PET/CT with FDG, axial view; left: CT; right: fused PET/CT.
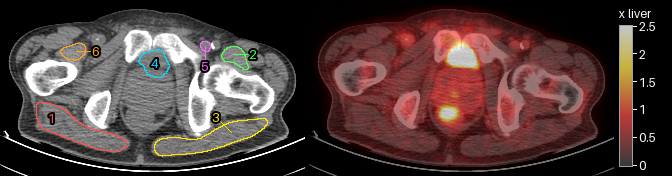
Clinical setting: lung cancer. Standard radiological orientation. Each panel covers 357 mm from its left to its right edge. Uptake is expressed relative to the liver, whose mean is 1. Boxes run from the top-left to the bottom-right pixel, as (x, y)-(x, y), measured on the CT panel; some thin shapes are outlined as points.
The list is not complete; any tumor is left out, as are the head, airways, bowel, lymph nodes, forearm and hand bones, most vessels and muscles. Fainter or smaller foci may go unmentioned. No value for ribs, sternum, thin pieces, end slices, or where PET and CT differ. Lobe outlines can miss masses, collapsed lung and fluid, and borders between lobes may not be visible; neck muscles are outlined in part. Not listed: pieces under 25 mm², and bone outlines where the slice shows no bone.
Pelvis.
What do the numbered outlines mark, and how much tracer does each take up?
1: right gluteus maximus, about 0.3 x liver
2: left iliopsoas muscle, about 0.2 x liver
3: left gluteus maximus, about 0.3 x liver
4: bladder, peak above the display maximum of 2.5 x liver
5: left femoral vein
6: right iliopsoas muscle, about 0.4 x liver
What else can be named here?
Left femoral artery: (211, 41)-(219, 49)
Right femoral artery: (91, 34)-(97, 41)
Left ischium: (188, 70)-(215, 135); about 0.6 x liver
Left pubis: (153, 34)-(198, 67); about 0.6 x liver
Right ischium: (85, 91)-(109, 128); about 0.7 x liver
Right pubis: (124, 30)-(150, 62); about 0.9 x liver
Left femur: (203, 64)-(273, 113); about 0.3 x liver
Right femur: (26, 60)-(77, 95); about 0.3 x liver
There is increased uptake outside the named organs at (132, 108)-(146, 118) (peak above the display maximum of 2.5 x liver).